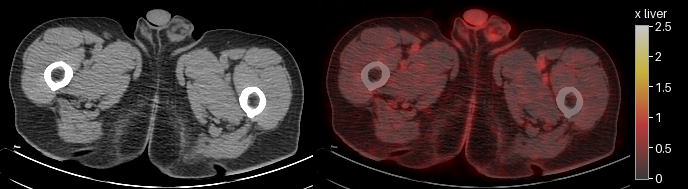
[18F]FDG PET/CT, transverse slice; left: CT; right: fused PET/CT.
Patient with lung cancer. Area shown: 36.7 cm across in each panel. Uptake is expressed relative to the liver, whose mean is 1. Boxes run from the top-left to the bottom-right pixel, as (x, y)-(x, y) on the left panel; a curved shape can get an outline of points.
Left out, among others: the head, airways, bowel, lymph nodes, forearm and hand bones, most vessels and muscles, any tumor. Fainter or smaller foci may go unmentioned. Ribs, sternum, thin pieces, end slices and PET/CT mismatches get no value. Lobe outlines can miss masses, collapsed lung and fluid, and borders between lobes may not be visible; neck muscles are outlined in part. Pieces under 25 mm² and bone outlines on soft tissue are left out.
Upper thighs.
| Structure | Location | Uptake |
|---|---|---|
| left gluteus maximus | (200, 128)-(250, 157) | mean uptake 0.3 times the liver's |
| right gluteus maximus | (58, 104)-(100, 141) | mean uptake 0.3 times the liver's |
| left femur | (240, 86)-(265, 117) | mean uptake 0.2 times the liver's |
| right femur | (44, 61)-(72, 90) | mean uptake 0.2 times the liver's |